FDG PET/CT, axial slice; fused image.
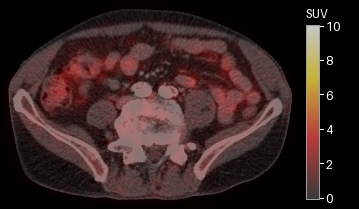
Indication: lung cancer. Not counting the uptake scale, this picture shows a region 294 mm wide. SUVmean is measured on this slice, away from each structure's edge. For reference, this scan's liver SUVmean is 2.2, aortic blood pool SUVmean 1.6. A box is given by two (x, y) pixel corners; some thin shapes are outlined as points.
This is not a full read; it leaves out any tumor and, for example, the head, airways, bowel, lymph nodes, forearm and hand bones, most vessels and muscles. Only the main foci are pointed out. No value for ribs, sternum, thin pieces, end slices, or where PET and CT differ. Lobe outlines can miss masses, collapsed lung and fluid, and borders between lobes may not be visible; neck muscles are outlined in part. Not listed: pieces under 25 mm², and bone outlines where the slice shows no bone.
Level of the iliac crests.
Left common iliac artery: (159, 86)-(176, 97). Right common iliac artery at (131, 81)-(150, 96). The left common iliac vein is at (148, 95)-(156, 99). The right common iliac vein is at (117, 95)-(130, 107). Left deep back muscles (161, 166)-(195, 194): SUVmean about 0.7. The right deep back muscles are at (108, 163)-(150, 194), SUVmean about 0.7. The left gluteus medius is at outline (267, 123) (272, 123) (272, 128) (257, 147) (213, 167) (214, 160) (225, 149), SUVmean about 0.5. Right gluteus medius, outline (25, 118) (72, 148) (83, 158) (87, 171) (39, 142) (25, 127) (22, 120), SUVmean about 0.8. Left psoas, (185, 91)-(213, 127), SUVmean about 0.8. The left iliacus is at (208, 123)-(246, 142). Right psoas (88, 100)-(115, 128): SUVmean about 0.7. Right iliacus at outline (48, 121) (56, 125) (78, 126) (89, 134) (90, 140) (59, 130). The left ilium is at outline (275, 97) (282, 102) (282, 110) (250, 135) (226, 147) (210, 163) (204, 178) (198, 179) (195, 165) (205, 151) (221, 140) (248, 130), SUVmean about 1.2. The right ilium is at outline (19, 88) (28, 94) (39, 118) (49, 127) (87, 143) (99, 154) (107, 166) (104, 181) (94, 178) (88, 163) (73, 147) (16, 110) (13, 97), SUVmean about 1.2. The vertebrae (parts of two levels) are at (123, 103)-(134, 115) and (108, 127)-(194, 162) and (131, 154)-(144, 161) and (171, 156)-(180, 162), SUVmean about 0.9.